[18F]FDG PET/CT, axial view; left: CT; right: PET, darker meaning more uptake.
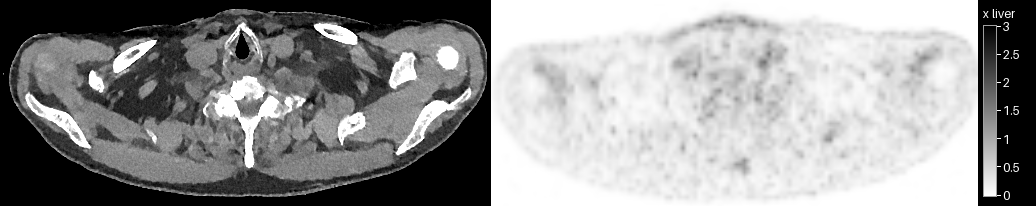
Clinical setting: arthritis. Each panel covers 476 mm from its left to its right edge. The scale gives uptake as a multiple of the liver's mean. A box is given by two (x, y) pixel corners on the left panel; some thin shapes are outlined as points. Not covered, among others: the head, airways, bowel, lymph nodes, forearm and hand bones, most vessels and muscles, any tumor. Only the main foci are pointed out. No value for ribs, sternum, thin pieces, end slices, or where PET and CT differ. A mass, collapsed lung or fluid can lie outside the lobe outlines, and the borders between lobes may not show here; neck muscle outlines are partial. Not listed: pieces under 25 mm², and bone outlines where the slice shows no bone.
The slice passes through the thoracic inlet.
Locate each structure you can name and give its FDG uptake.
[{"structure": "left deep back muscles", "location": "(256, 121)-(286, 163)", "uptake": "mean uptake 0.4 times the liver's"}, {"structure": "right deep back muscles", "location": "(206, 121)-(240, 163)", "uptake": "mean uptake 0.3 times the liver's"}, {"structure": "left clavicle", "location": "(310, 21)-(355, 42)", "uptake": "mean uptake 0.3 times the liver's"}, {"structure": "right clavicle", "location": "outline (150, 38) (160, 40) (129, 65) (120, 70) (116, 68) (116, 58) (125, 49)", "uptake": "mean uptake 0.2 times the liver's"}, {"structure": "left humerus", "location": "(432, 43)-(464, 74)", "uptake": "mean uptake 0.4 times the liver's"}, {"structure": "right humerus", "location": "(36, 60)-(58, 82)", "uptake": "mean uptake 0.8 times the liver's"}, {"structure": "left scapula", "location": "outline (432, 101) (445, 104) (445, 108) (425, 127) (415, 146) (396, 156) (394, 153) (411, 132) (420, 109) and (389, 51)-(430, 88) and (342, 115)-(368, 137)", "uptake": "mean uptake 0.4 times the liver's"}, {"structure": "right scapula", "location": "outline (28, 97) (47, 109) (63, 110) (74, 118) (92, 151) (79, 146) (60, 125) (30, 108) and (73, 67)-(104, 93)", "uptake": "mean uptake 0.4 times the liver's"}, {"structure": "vertebrae (parts of three levels)", "location": "(239, 76)-(254, 83) and (210, 79)-(265, 106) and outline (269, 98) (283, 104) (288, 102) (291, 111) (283, 117) (263, 115) (260, 118) (252, 132) (254, 163) (246, 166) (246, 133) (235, 113) (232, 114) (232, 108) (226, 106) (227, 102) (234, 102) (238, 115) (249, 121) (258, 115) (259, 108) and (204, 102)-(223, 118) and (223, 108)-(231, 114)", "uptake": "mean uptake 0.7 times the liver's"}, {"structure": "left rib", "location": "(283, 95)-(305, 106)"}]